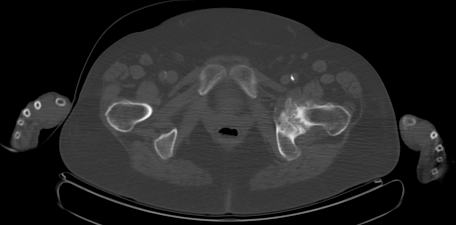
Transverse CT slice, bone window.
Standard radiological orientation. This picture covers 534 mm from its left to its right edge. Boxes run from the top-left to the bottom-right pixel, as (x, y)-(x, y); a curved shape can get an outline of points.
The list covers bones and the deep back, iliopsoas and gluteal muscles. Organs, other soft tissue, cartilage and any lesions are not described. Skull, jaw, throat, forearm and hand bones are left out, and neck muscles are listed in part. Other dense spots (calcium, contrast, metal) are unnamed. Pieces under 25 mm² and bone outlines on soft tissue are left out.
Pelvis.
[{"structure": "left acetabulum and ischium", "location": "(274, 113)-(304, 161)"}, {"structure": "left pubis", "location": "(230, 65)-(256, 97)"}, {"structure": "right pubis", "location": "(198, 65)-(222, 95)"}, {"structure": "right ischium", "location": "(154, 128)-(176, 159)"}, {"structure": "left femur", "location": "(281, 98)-(350, 135)"}, {"structure": "right femur", "location": "(105, 100)-(152, 131)"}, {"structure": "left gluteus maximus", "location": "(252, 143)-(340, 190)"}, {"structure": "right gluteus maximus", "location": "(125, 142)-(209, 185)"}, {"structure": "left iliopsoas muscle", "location": "(305, 82)-(323, 99)"}, {"structure": "right iliopsoas muscle", "location": "(137, 81)-(157, 100)"}]